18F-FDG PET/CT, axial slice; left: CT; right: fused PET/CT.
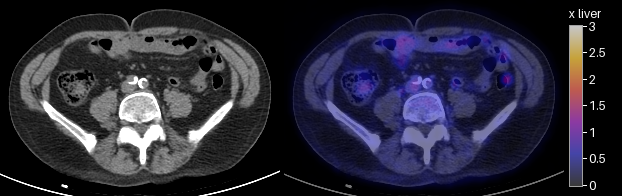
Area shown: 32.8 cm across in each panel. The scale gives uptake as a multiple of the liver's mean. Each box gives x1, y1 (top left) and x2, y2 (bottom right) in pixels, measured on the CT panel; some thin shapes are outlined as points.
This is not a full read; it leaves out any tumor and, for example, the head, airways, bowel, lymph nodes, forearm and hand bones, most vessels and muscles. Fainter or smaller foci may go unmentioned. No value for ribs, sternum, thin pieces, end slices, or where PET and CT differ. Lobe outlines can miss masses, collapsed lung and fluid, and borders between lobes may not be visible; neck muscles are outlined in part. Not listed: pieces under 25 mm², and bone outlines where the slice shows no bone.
Level of the iliac crests.
[{"structure": "left common iliac artery", "location": "x1=139 y1=78 x2=148 y2=87"}, {"structure": "right common iliac artery", "location": "x1=127 y1=75 x2=136 y2=84"}, {"structure": "inferior vena cava", "location": "x1=123 y1=86 x2=131 y2=90"}, {"structure": "left deep back muscles", "location": "x1=149 y1=136 x2=191 y2=172", "uptake": "mean uptake 0.3 times the liver's"}, {"structure": "right deep back muscles", "location": "x1=95 y1=140 x2=136 y2=172", "uptake": "mean uptake 0.3 times the liver's"}, {"structure": "right gluteus medius", "location": "x1=58 y1=126 x2=72 y2=138"}, {"structure": "left psoas", "location": "x1=165 y1=90 x2=189 y2=117", "uptake": "mean uptake 0.3 times the liver's"}, {"structure": "right psoas", "location": "x1=91 y1=91 x2=116 y2=124", "uptake": "mean uptake 0.3 times the liver's"}, {"structure": "left ilium", "location": "outline 229,102 231,102 231,106 222,118 196,140 193,132 199,130"}, {"structure": "right ilium", "location": "outline 44,101 94,138 90,151 67,128 50,117 42,104"}, {"structure": "vertebrae (parts of two levels)", "location": "x1=119 y1=93 x2=160 y2=122 and x1=154 y1=126 x2=164 y2=138 and outline 152,127 158,132 158,136 145,148 145,158 142,163 140,149 130,142 122,141 123,136 128,130 142,139 and x1=117 y1=128 x2=127 y2=143", "uptake": "mean uptake 0.6 times the liver's"}]